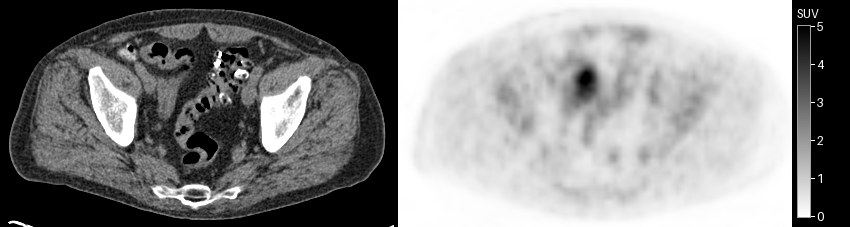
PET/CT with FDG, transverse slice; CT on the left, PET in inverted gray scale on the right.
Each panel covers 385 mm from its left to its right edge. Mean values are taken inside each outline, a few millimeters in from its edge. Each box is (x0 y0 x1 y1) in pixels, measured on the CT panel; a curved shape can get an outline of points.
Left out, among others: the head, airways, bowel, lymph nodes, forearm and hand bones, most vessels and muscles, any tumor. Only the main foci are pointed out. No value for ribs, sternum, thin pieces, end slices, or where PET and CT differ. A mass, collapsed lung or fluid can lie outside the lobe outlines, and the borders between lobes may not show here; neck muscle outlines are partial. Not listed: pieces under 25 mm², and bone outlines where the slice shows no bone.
Pelvic level.
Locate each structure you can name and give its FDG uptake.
Left external iliac artery at (251 65 264 82). Right external iliac artery: (134 62 145 76). Left external iliac vein: (241 78 254 105). The right external iliac vein is at (141 72 154 93). Left gluteus maximus, outline 337,152 344,154 344,164 327,178 280,191 253,204 240,201 243,192 269,175, mean SUV 0.7. Right gluteus maximus outline 35,134 45,135 61,145 107,155 140,177 153,199 141,201 114,185 41,164 32,148: mean SUV 0.6. The left gluteus medius is at outline 343,86 351,86 354,91 354,127 348,141 337,150 313,158 278,164 281,157 290,154 328,121 334,111 335,94, mean SUV 0.7. Right gluteus medius, (37 80 85 144), mean SUV 0.7. The left gluteus minimus is at outline 326,82 339,86 327,113 301,141 289,145 289,140 314,105 315,89, mean SUV 0.8. Right gluteus minimus, outline 66,71 76,75 80,96 102,126 107,139 89,130 63,101 61,75, mean SUV 0.8. Left iliopsoas muscle, (260 57 319 93), mean SUV 1.1. The right iliopsoas muscle is at (78 51 139 94), mean SUV 1.1. The left iliac bone is at (260 77 310 151), mean SUV 1.6. Right iliac bone (88 68 136 145): mean SUV 1.5. The sacrum is at (152 185 239 207), mean SUV 1.0.
Further areas of uptake in the abdomen or pelvis: (180 70 195 93); peak above the display maximum of SUV 5.